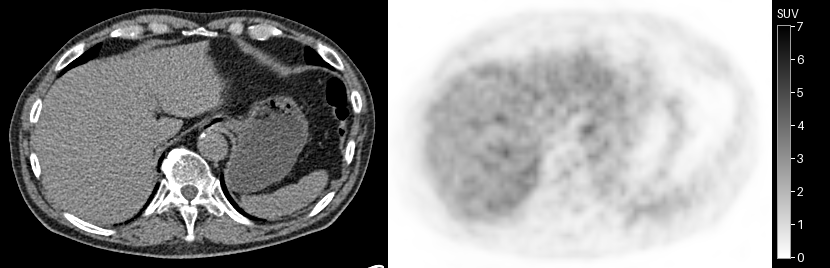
FDG PET/CT, axial slice; CT on the left, PET in inverted gray scale on the right.
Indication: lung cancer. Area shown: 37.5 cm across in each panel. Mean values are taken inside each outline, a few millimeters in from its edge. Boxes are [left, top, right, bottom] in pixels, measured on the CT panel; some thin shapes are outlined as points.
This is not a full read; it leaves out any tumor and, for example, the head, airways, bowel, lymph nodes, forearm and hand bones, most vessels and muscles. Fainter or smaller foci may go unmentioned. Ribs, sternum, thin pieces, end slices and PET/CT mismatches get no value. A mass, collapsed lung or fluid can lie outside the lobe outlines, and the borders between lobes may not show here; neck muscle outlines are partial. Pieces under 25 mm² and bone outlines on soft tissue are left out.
Lower chest and upper abdomen.
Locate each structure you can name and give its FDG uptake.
| Structure | Location | Uptake |
|---|---|---|
| liver | [35, 40, 222, 223] | mean SUV 2.3 |
| lower lobe of the left lung | [221, 179, 239, 210] | - |
| middle lobe of the right lung | [67, 45, 99, 67] | - |
| upper lobe of the left lung | [306, 48, 322, 64] | - |
| spleen | [241, 170, 328, 218] | mean SUV 1.5, below the liver |
| stomach with its contents | [226, 96, 308, 192] | mean SUV 0.9, well below the liver |
| aorta | [197, 131, 226, 159] | mean SUV 2.2, similar to the liver |
| IVC | [152, 131, 172, 146] | - |
| left paraspinal muscles | [197, 214, 248, 241] | mean SUV 0.6 |
| right paraspinal muscles | [129, 213, 183, 241] | mean SUV 0.6 |
| sternum | [194, 28, 209, 34] | - |
| vertebrae (parts of two levels) | [157, 150, 223, 215] and [181, 207, 196, 238] | mean SUV 1.3 |
| right ribs | [56, 47, 82, 69] and [30, 99, 40, 121] and [30, 153, 39, 176] and [144, 180, 167, 215] and [64, 213, 112, 233] | - |
| left ribs | [320, 48, 342, 67] and [352, 91, 360, 110] and [346, 140, 354, 161] and outline 216,181 228,203 251,223 241,223 224,210 212,190 and [310, 193, 334, 215] | - |